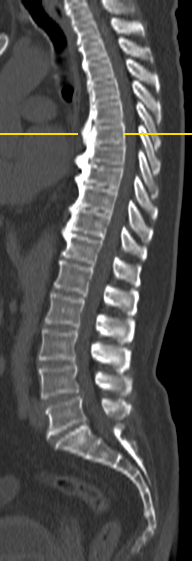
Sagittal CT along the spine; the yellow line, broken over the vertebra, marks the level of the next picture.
Level: T7.
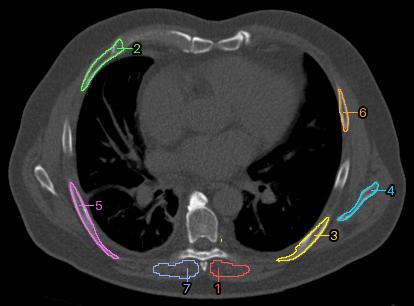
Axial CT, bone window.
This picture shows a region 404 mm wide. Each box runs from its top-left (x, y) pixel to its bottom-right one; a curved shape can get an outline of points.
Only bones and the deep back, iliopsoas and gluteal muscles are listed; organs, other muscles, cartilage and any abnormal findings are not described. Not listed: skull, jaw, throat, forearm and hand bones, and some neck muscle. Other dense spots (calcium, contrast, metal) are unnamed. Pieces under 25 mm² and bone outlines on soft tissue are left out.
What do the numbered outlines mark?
1: left deep back muscles
2: right 5th rib
3: left 7th rib
4: left scapula
5: right 7th rib
6: left 5th rib
7: right deep back muscles
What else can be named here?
Part of T6: (201, 262) to (206, 270)
T7 vertebra: (186, 191) to (217, 244) and (170, 248) to (237, 264)
Left 6th rib: (335, 160) to (348, 188)
Right 6th rib: (63, 122) to (71, 155)
Sternum: (191, 33) to (240, 53)
Right scapula: (34, 166) to (55, 193)